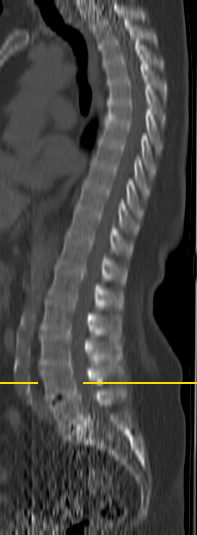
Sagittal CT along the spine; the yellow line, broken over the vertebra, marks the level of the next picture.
The line crosses the L4 vertebral body.
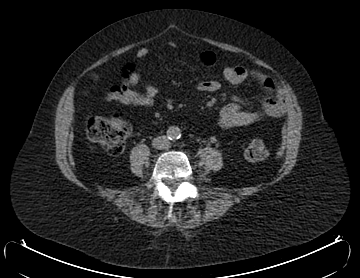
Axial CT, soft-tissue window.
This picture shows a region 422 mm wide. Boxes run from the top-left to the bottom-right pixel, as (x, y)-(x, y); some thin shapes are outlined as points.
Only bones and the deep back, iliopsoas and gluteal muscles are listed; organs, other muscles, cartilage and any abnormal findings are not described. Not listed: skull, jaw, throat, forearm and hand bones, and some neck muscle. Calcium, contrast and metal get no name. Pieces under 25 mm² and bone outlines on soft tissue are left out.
Labeled structures:
- L4 vertebra: (147, 152)-(191, 186) and (159, 185)-(193, 212)
- Part of L5: (183, 183)-(197, 196)
- Left deep back muscles: (178, 192)-(229, 227)
- Right deep back muscles: (118, 192)-(166, 227)
- Left psoas: (199, 148)-(221, 172)
- Right psoas: (131, 145)-(149, 175)